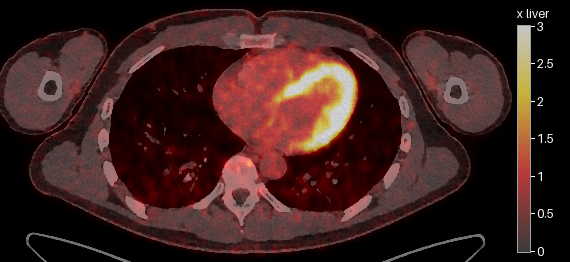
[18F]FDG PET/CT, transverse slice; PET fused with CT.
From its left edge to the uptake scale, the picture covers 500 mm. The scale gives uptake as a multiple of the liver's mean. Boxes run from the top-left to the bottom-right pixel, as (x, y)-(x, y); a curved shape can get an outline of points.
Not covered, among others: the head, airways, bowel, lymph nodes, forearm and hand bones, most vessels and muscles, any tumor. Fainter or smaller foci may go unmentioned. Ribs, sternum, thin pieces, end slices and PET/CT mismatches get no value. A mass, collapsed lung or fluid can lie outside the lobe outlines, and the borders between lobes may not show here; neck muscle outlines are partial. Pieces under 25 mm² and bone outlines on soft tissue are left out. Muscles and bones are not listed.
The slice passes through the chest.
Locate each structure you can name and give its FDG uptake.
On this slice:
Left lower lobe: (267, 138)-(398, 211); mean uptake 0.4 times the liver's
Right lower lobe: (109, 98)-(243, 208); mean uptake 0.3 times the liver's
Right middle lobe: (120, 45)-(244, 119); mean uptake 0.2 times the liver's
Left upper lobe: (336, 48)-(401, 145); mean uptake 0.2 times the liver's
Myocardium: outline (328, 61) (344, 62) (353, 70) (357, 84) (356, 106) (347, 125) (336, 137) (323, 145) (303, 148) (301, 142) (330, 130) (345, 111) (349, 90) (343, 73) (333, 68) (326, 69) (299, 95) (273, 111) (271, 107) (275, 99) (304, 73); over 3 x liver, where the scale ends
Left atrium: (246, 118)-(302, 148); mean uptake 1.0 times the liver's
Right atrium: (212, 78)-(270, 132); mean uptake 0.8 times the liver's
Left ventricle: (274, 69)-(348, 140); mean uptake 1.5 times the liver's
Right ventricle: (241, 49)-(328, 106); mean uptake 1.0 times the liver's
Aorta: (261, 152)-(286, 179); mean uptake 0.8 times the liver's